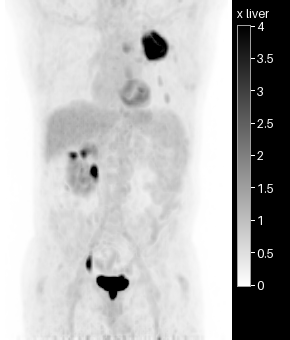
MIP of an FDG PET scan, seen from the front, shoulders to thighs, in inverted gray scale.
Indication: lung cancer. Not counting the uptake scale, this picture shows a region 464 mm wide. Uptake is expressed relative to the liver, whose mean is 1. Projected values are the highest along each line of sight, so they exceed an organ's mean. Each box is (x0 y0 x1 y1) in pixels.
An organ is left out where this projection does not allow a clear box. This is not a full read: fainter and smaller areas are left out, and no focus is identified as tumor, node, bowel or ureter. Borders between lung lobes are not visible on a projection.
From top to bottom:
Heart: (89 67 153 113); peak uptake 2.2 times the liver's mean
Liver: (45 103 131 168); projected value about 1.1 x the liver's mean
Spleen: (134 107 185 158); projected value about 0.8 x the liver's mean
Right kidney: (65 142 100 195); peak above 4 times the liver's mean, the top of the scale
Urinary bladder: (94 274 129 300); peak above 4 times the liver's mean, the top of the scale
An area of increased uptake lies in the left lung field, in or next to the left upper lobe, covering (141 29 168 62); peak above 4 times the liver's mean, the top of the scale. A focus of increased uptake lies in the chest, left of the midline, at (122 44 130 53); peak uptake 1.8 times the liver's mean.
Further areas of uptake project over the abdomen or pelvis at (85 254 92 270); peak above 4 times the liver's mean, the top of the scale.